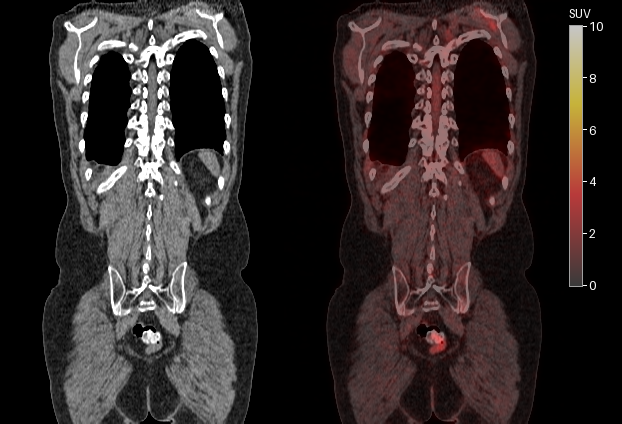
18F-FDG PET/CT, coronal slice; left: CT; right: fused PET/CT.
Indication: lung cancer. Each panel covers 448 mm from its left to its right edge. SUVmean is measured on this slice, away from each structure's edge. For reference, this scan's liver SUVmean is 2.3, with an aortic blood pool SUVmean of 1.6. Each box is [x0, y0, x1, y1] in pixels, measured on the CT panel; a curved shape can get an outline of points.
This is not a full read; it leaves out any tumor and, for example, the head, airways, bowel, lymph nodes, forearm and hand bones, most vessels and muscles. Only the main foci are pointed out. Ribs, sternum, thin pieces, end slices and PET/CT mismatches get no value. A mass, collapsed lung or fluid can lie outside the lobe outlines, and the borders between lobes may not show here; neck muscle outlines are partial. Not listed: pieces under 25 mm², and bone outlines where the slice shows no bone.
The plane lies in the back part of the trunk.
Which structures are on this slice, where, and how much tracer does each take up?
| Structure | Location | Uptake |
|---|---|---|
| left lower lobe | [169, 39, 224, 157] | SUVmean about 0.4, well below the liver |
| right lower lobe | [84, 71, 130, 162] | SUVmean about 0.4, well below the liver |
| right upper lobe | [89, 53, 127, 104] | SUVmean about 0.6, well below the liver |
| spleen | [197, 150, 219, 175] | SUVmean about 1.9, below the liver |
| left deep back muscles | [151, 174, 187, 284] and [153, 21, 173, 42] | SUVmean about 0.8 |
| right deep back muscles | [105, 171, 145, 286] and [124, 23, 148, 48] | SUVmean about 0.8 |
| left gluteus maximus | [171, 291, 231, 421] | SUVmean about 0.7 |
| right gluteus maximus | [69, 285, 127, 423] | SUVmean about 0.6 |
| left gluteus medius | [185, 268, 200, 294] | SUVmean about 0.7 |
| right gluteus medius | [104, 276, 105, 280] | - |
| left ilium | [171, 261, 185, 312] | SUVmean about 1.1 |
| right ilium | [108, 265, 123, 314] | SUVmean about 0.8 |
| sacrum | outline 144,276 149,278 149,282 131,300 126,314 119,314 125,293 132,291 133,287 138,289 and [149, 285, 174, 312] and [138, 296, 154, 310] | SUVmean about 0.7 |
| left scapula | outline 198,11 202,11 212,17 221,13 221,18 217,21 216,29 222,39 222,46 220,46 218,42 212,21 209,18 202,18 | - |
| right scapula | outline 92,21 96,22 80,34 80,46 76,58 78,69 78,80 76,82 74,62 79,39 73,31 68,31 65,23 72,24 75,28 82,28 | - |
| vertebrae (parts of 15 levels) | [148, 21, 152, 29] and [149, 36, 154, 44] and [139, 39, 173, 57] and [129, 43, 137, 52] and [155, 54, 163, 67] and [134, 56, 148, 67] and [142, 71, 146, 82] and [157, 73, 161, 83] and [143, 88, 146, 97] and [157, 90, 161, 98] and [139, 101, 146, 115] and [157, 103, 162, 113] and [133, 114, 146, 140] and [155, 116, 165, 138] and [134, 137, 148, 155] and [152, 137, 164, 157] and [134, 156, 163, 179] and [136, 173, 140, 181] and [158, 173, 162, 183] and [174, 180, 176, 185] and [145, 182, 154, 196] and [159, 195, 162, 200] and [147, 204, 151, 219] and [146, 225, 150, 239] and [146, 246, 150, 258] and [143, 263, 148, 273] | SUVmean about 1.2 |
| right ribs | [98, 41, 124, 50] and [123, 54, 133, 63] and [89, 56, 97, 67] and [132, 69, 140, 80] and [84, 75, 91, 85] and [133, 84, 140, 95] and [82, 92, 88, 102] and [131, 99, 139, 108] and [80, 113, 86, 127] and [128, 116, 136, 127] and [124, 139, 131, 145] and [78, 141, 83, 151] and outline 122,165 125,165 126,168 124,172 114,180 112,185 105,190 96,192 98,186 105,184 111,174 and [85, 169, 91, 179] | - |
| left ribs | [174, 30, 205, 44] and [210, 47, 217, 57] and [164, 54, 173, 65] and [218, 68, 223, 78] and [163, 69, 168, 82] and [163, 84, 167, 97] and [223, 88, 226, 100] and [163, 101, 168, 110] and [225, 114, 229, 128] and [164, 118, 171, 128] and [168, 139, 173, 145] and [224, 141, 229, 153] and [171, 161, 178, 172] and [218, 176, 223, 188] and [205, 197, 209, 203] | - |